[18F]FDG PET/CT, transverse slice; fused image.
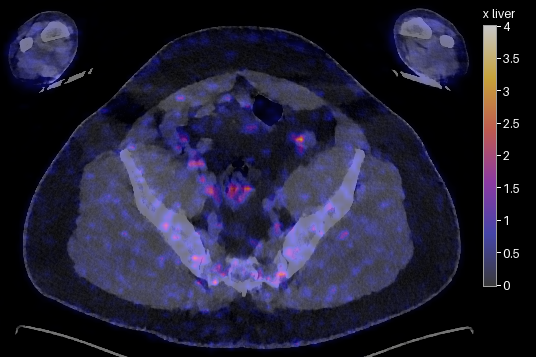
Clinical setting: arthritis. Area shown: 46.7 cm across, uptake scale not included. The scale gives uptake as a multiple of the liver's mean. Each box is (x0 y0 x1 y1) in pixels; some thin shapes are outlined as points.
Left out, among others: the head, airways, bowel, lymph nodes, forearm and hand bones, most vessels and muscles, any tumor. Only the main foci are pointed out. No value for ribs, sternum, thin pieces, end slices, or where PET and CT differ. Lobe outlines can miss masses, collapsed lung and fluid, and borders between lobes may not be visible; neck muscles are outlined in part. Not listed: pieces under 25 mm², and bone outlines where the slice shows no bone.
Pelvis.
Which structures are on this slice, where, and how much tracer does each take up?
| Structure | Location | Uptake |
|---|---|---|
| left iliac artery | (267 186 280 198) | - |
| right iliac artery | (188 162 202 183) | - |
| left iliac vein | (271 195 283 208) | - |
| right iliac vein | (202 182 212 196) | - |
| left deep back muscles | (254 288 270 302) | - |
| right deep back muscles | (214 285 233 298) | - |
| left gluteus maximus | (282 242 406 305) | mean uptake 0.3 times the liver's |
| right gluteus maximus | (76 245 206 307) | mean uptake 0.3 times the liver's |
| left gluteus medius | (316 166 404 265) | mean uptake 0.3 times the liver's |
| right gluteus medius | (77 166 175 267) | mean uptake 0.3 times the liver's |
| left gluteus minimus | outline 364,162 374,163 378,169 366,208 355,221 335,228 353,202 359,168 | mean uptake 0.3 times the liver's |
| right gluteus minimus | outline 113,158 123,166 133,202 158,234 134,224 117,205 107,167 | mean uptake 0.2 times the liver's |
| left iliopsoas | (282 145 354 214) | mean uptake 0.2 times the liver's |
| right iliopsoas | (136 148 203 213) | mean uptake 0.3 times the liver's |
| left ilium | outline 357,150 364,151 365,156 357,174 350,209 328,228 304,264 293,275 286,276 288,267 283,250 286,237 298,220 316,213 338,192 354,163 | mean uptake 0.6 times the liver's |
| right ilium | outline 123,148 129,151 150,192 166,208 184,217 195,231 204,253 198,272 188,269 165,234 140,212 130,176 120,158 | mean uptake 0.6 times the liver's |
| sacrum | (200 251 285 295) | mean uptake 0.7 times the liver's |